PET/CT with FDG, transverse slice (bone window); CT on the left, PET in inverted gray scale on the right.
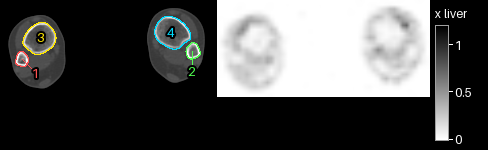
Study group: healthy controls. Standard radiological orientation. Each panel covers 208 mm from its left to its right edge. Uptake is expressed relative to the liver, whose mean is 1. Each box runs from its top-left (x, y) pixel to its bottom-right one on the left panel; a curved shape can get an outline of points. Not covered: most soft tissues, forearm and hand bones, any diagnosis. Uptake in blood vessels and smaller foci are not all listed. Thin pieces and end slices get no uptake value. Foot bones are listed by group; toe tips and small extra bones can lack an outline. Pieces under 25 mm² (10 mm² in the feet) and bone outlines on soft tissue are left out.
Lower legs.
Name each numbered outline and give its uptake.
1: right fibula
2: left fibula
3: right tibia, mean uptake 0.1 times the liver's
4: left tibia, mean uptake 0.1 times the liver's